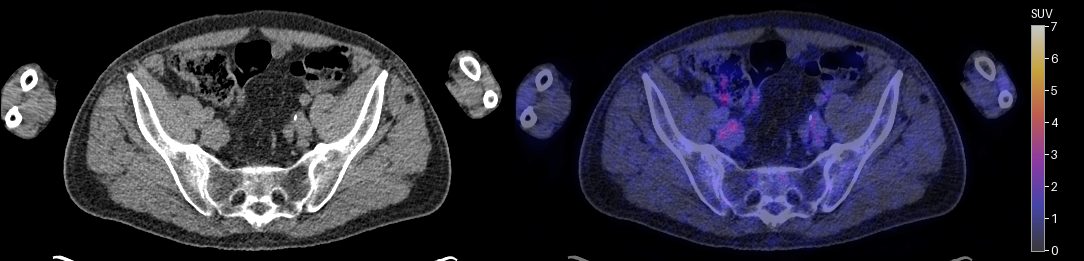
[18F]FDG PET/CT, transverse slice; CT on the left, PET fused with CT on the right.
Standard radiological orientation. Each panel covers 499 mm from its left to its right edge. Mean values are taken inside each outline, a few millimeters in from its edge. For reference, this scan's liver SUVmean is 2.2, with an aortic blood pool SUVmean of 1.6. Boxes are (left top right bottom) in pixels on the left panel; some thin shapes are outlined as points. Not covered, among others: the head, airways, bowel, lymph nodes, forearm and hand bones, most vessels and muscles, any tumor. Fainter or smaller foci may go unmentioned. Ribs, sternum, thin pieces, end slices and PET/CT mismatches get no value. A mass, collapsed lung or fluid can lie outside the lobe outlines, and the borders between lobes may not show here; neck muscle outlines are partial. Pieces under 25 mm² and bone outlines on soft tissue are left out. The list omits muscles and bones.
The slice passes through the pelvis.
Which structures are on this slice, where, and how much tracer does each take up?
On this slice:
Left iliac artery: (300 93 311 106)
Right iliac artery: (204 108 213 120)
Left iliac vein: (294 116 311 137); SUVmean 1.4, below the liver
Right iliac vein: (201 124 219 143); SUVmean 2.1, similar to the liver